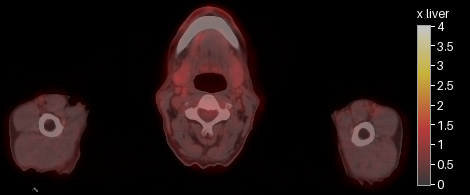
FDG PET/CT, axial slice; PET fused with CT.
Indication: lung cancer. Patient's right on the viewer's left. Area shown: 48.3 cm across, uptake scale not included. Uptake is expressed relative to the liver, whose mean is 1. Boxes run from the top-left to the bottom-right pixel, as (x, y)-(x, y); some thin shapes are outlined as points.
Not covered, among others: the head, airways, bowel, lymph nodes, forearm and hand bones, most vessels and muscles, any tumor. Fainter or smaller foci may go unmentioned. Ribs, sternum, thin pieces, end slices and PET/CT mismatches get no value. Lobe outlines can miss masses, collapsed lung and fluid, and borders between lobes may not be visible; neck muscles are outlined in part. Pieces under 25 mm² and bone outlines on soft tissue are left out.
Level of the middle cervical spine.
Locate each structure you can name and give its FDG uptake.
[{"structure": "left humerus", "location": "(352, 122)-(374, 145)", "uptake": "mean uptake 0.3 times the liver's"}, {"structure": "right humerus", "location": "(39, 113)-(61, 136)", "uptake": "mean uptake 0.3 times the liver's"}, {"structure": "cervical vertebra", "location": "outline (204, 95) (213, 96) (222, 110) (226, 108) (226, 103) (230, 104) (227, 109) (228, 117) (214, 123) (211, 134) (202, 134) (202, 124) (186, 115) (188, 109) (195, 110) (205, 122) (212, 121) (218, 115) (219, 111) (215, 108) (198, 106)"}]